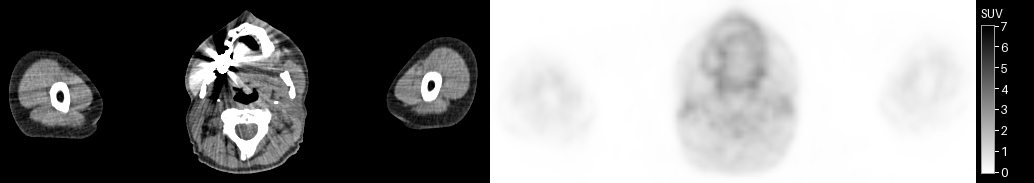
FDG PET/CT, axial slice; left: CT; right: PET, darker meaning more uptake.
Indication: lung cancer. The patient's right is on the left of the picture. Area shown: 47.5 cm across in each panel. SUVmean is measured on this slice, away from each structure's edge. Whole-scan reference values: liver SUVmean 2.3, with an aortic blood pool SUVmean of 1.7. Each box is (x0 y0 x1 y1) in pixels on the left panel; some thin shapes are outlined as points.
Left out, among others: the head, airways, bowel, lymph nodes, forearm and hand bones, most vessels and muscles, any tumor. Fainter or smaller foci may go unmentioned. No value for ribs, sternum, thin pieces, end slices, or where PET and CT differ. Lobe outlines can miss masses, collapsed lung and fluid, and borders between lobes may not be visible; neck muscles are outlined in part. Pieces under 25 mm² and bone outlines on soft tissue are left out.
Level of the upper cervical spine.
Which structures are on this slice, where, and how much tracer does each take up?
The left humerus is at (421 71 441 101), mean SUV 0.4. Right humerus (50 81 69 112): mean SUV 0.4. The cervical vertebra is at (222 109 269 159), mean SUV 1.7.